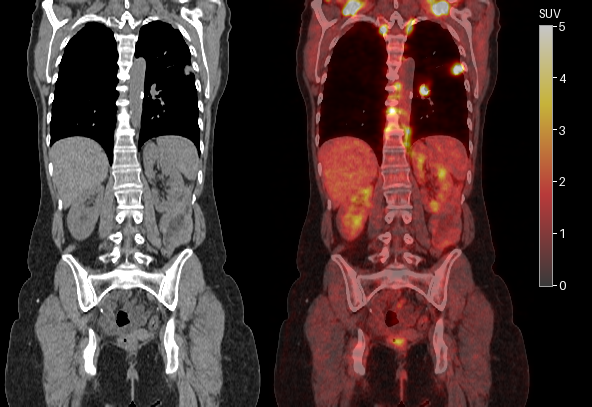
FDG PET/CT, coronal reformat; CT on the left, PET fused with CT on the right.
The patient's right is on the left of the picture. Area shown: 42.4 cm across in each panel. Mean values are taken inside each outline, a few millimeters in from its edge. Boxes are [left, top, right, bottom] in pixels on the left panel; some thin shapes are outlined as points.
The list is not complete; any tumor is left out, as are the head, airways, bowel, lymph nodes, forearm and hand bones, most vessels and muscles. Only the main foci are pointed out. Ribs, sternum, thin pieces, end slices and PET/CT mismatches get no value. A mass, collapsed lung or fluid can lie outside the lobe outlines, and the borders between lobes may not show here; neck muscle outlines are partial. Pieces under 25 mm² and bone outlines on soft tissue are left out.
The plane lies in the back part of the trunk.
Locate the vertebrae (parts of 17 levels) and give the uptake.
At [125, 0, 128, 8] and [121, 11, 133, 20] and [109, 17, 124, 27] and [129, 21, 139, 29] and [118, 36, 134, 50] and [118, 51, 133, 63] and [118, 64, 130, 76] and [119, 77, 127, 80] and [122, 88, 124, 91] and [120, 113, 126, 115] and [117, 116, 130, 132] and [114, 133, 134, 147] and [112, 150, 138, 166] and [112, 169, 141, 188] and [114, 189, 142, 207] and [116, 210, 141, 222] and [111, 233, 121, 241] and [135, 234, 142, 243] and [100, 248, 118, 262] and [134, 253, 149, 263] and [119, 255, 135, 267]; SUVmean 1.3.
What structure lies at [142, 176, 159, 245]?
Left psoas, SUVmean 0.8.
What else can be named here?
Right ilium: outline 64,253 71,255 79,267 86,272 85,277 94,302 94,305 87,310 82,310 78,303 76,281 69,264 62,258; SUVmean 1.0
Right scapula: outline 44,0 52,0 51,4 52,12 55,15 55,18 58,19 59,21 62,20 64,15 67,15 68,13 70,13 69,15 70,18 68,19 67,22 65,22 63,25 60,25 53,34 53,38 50,45 50,52 47,64 47,74 50,79 48,82 46,78 46,64 48,59 49,43 53,35 53,26 49,22 49,19 45,12 45,9 42,5; SUVmean 0.9
Left hip bone: [164, 317, 178, 374]; SUVmean 0.9
Right gluteus medius: [54, 259, 75, 316]; SUVmean 0.8
Right ribs: outline 85,15 95,15 96,17 105,19 106,22 101,22 100,20 86,20 85,22 78,23 72,27 78,19 84,17 and [114, 34, 117, 40] and [60, 38, 67, 50] and [55, 56, 59, 67] and [52, 73, 57, 83] and [48, 94, 52, 104] and [46, 113, 50, 123] and [46, 135, 49, 145] and [48, 163, 51, 175] and [58, 201, 61, 207]
Right lower lobe: [50, 64, 118, 160]; SUVmean 0.4, well below the liver
Aorta: [128, 56, 145, 130]; SUVmean 1.2, below the liver
Left deep back muscles: [130, 0, 146, 16]; SUVmean 1.0
Sacrum: [88, 268, 164, 303]; SUVmean 0.9
Left scapula: outline 183,6 184,8 189,9 190,11 191,11 192,9 194,9 195,8 198,8 200,9 201,11 201,16 200,17 200,23 201,24 201,27 202,28 202,33 201,34 201,38 202,39 202,50 204,53 204,57 205,58 205,63 207,66 207,74 208,75 208,97 206,97 205,95 205,88 206,87 206,84 207,83 207,79 208,77 207,76 207,73 206,72 206,68 203,63 203,58 202,57 202,54 201,53 201,45 200,44 200,39 198,37 198,32 197,30 195,29 194,26 193,25 191,25 190,23 187,22 186,19 185,18 183,18 183,17 181,16 181,8 182,8 and [204, 0, 218, 5]; SUVmean 0.9
Left ribs: [143, 17, 155, 23] and [179, 26, 190, 40] and [189, 47, 195, 57] and [193, 62, 197, 72] and [196, 81, 200, 91] and [198, 101, 202, 112] and [198, 118, 202, 130] and [200, 143, 202, 153] and [198, 171, 200, 183] and [192, 195, 194, 203]
Left gluteus maximus: [189, 296, 222, 406]; SUVmean 0.7
Left kidney: [143, 144, 183, 211]; SUVmean 2.2, above the liver
Spleen: [156, 137, 197, 179]; SUVmean 1.6, below the liver
Right upper lobe: [56, 23, 117, 85]; SUVmean 0.4, well below the liver
Left gluteus medius: [180, 255, 202, 318]; SUVmean 0.7
Right deep back muscles: [106, 0, 122, 18]; SUVmean 0.9
Right gluteus maximus: [37, 294, 73, 406]; SUVmean 0.7
Right psoas: [99, 180, 112, 235]; SUVmean 1.0
Left upper lobe: [135, 21, 194, 85]; SUVmean 0.4, well below the liver
Liver: [50, 137, 108, 209]; SUVmean 1.9
Left lower lobe: [139, 75, 199, 151]; SUVmean 0.4, well below the liver
Left clavicle: [180, 0, 188, 3]
Left iliacus: [165, 257, 174, 267]
Left ilium: outline 186,248 190,248 192,252 180,270 176,303 173,310 170,310 159,298 168,270; SUVmean 1.1
Right hip bone: [83, 328, 95, 374]; SUVmean 0.9
Right kidney: [67, 186, 103, 239]; SUVmean 2.2, above the liver
Focal uptake in the lower neck, left of the midline, next to the left scapula, at [158, 0, 180, 16]: peak above SUV 5, the top of the scale. A focus of increased uptake lies in the lower neck, right of the midline, next to a right rib, at [72, 0, 95, 16]; peak above SUV 5, the top of the scale. A focus of increased uptake lies in the left lung field, in or next to the left upper lobe, at [181, 62, 194, 74]; peak above SUV 5, the top of the scale. A focus of increased uptake lies in the chest, right of the midline, next to the right upper lobe and the spine, at [109, 26, 118, 35]; peak above SUV 5, the top of the scale. Focal uptake in the left lung field, in or next to the left lower lobe, at [150, 84, 160, 95]: peak above SUV 5, the top of the scale. Focal uptake in the chest, near the midline, next to the right lower lobe and the spine, at [117, 107, 125, 115]: peak above SUV 5, the top of the scale.